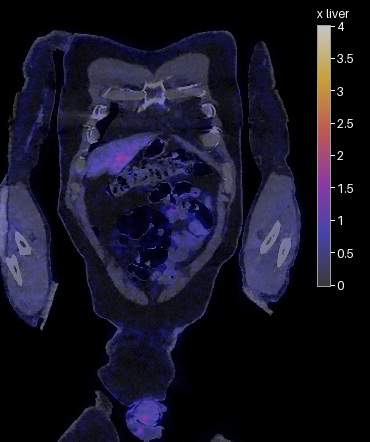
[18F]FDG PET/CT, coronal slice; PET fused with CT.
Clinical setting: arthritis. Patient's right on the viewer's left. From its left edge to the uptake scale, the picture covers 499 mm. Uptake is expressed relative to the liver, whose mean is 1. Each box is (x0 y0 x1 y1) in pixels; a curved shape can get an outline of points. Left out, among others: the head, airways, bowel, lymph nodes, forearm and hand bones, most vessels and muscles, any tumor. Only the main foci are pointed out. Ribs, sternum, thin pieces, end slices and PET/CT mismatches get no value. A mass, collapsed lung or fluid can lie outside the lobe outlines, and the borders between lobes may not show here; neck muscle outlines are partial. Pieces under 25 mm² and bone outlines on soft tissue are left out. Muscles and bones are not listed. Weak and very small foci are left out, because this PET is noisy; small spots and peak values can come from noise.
The plane lies in the front part of the trunk.
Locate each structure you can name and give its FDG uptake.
Anatomy and uptake:
- Liver: (87 134 154 176); here 0.9 times the whole liver's mean
- Right middle lobe: outline 112,106 115,106 115,113 111,117 111,120 109,120 104,126 101,134 96,124 112,111 and (90 140 98 148)
- Stomach: (144 137 167 158); mean uptake 0.2 times the liver's